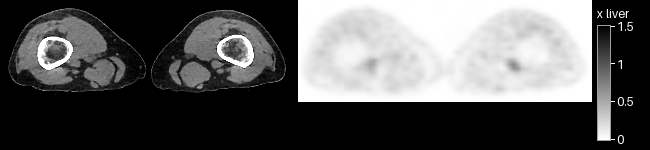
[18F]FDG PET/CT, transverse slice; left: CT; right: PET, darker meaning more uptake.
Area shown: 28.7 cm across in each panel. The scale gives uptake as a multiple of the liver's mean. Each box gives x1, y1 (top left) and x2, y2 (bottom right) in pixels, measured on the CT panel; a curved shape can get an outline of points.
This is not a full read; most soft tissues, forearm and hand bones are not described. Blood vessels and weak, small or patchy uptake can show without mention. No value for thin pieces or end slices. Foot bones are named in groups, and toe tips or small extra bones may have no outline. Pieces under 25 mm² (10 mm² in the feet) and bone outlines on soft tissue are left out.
Thighs.
| Structure | Location | Uptake |
|---|---|---|
| left femur | x1=218 y1=34 x2=254 y2=67 | mean uptake 0.1 times the liver's |
| right femur | x1=37 y1=36 x2=72 y2=69 | mean uptake 0.1 times the liver's |